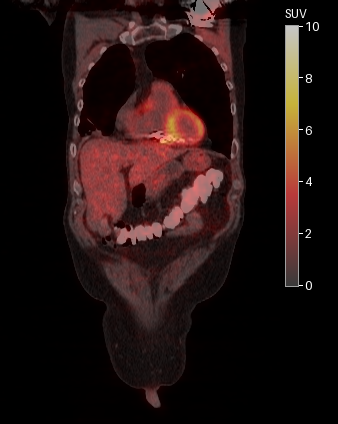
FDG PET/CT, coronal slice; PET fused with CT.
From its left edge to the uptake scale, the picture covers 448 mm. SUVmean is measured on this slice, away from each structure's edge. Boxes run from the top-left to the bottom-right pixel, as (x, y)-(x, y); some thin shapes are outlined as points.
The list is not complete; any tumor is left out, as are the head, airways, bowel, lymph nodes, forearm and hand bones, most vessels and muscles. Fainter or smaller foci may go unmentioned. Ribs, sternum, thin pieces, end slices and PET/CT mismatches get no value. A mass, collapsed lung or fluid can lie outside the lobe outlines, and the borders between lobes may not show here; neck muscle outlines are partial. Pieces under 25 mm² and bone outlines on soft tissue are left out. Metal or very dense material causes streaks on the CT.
The plane lies in the front part of the trunk.
Gallbladder: (99, 225)-(107, 234). Liver (80, 139)-(182, 230): mean SUV 2.4. Lower lobe of the left lung at (213, 141)-(231, 155). The middle lobe of the right lung is at (78, 99)-(126, 134), mean SUV 0.4. Upper lobe of the left lung, (145, 36)-(231, 142), mean SUV 0.3. The upper lobe of the right lung is at (83, 45)-(133, 102), mean SUV 0.3. Stomach with its contents, outline (190, 150) (201, 150) (207, 154) (210, 159) (209, 164) (203, 170) (183, 170) (178, 177) (171, 179) (157, 196) (146, 198) (144, 188) (139, 184) (165, 161) (168, 159) (181, 161) (183, 156), mean SUV 1.9. Heart muscle, (163, 107)-(206, 143), mean SUV 4.8. Right atrium (115, 99)-(133, 130): mean SUV 1.2. The left ventricle is at (174, 114)-(201, 140), mean SUV 2.9. The right ventricle is at (129, 88)-(178, 143), mean SUV 2.1. Portal or splenic vein: (123, 161)-(127, 164). Pulmonary artery at (152, 81)-(170, 89). The left clavicle is at (161, 19)-(165, 23). Right clavicle: (129, 23)-(133, 29). Sternum: (131, 23)-(166, 44). Right ribs: (120, 36)-(121, 40) and (100, 47)-(105, 53) and (89, 64)-(93, 68) and (79, 81)-(84, 87) and (77, 101)-(82, 110) and (75, 116)-(78, 125) and (71, 144)-(74, 155) and (73, 180)-(77, 188). Left ribs at (173, 24)-(181, 33) and (194, 36)-(201, 40) and (211, 49)-(217, 55) and (220, 64)-(226, 70) and (226, 83)-(231, 89) and (230, 103)-(234, 113) and (230, 139)-(236, 157).